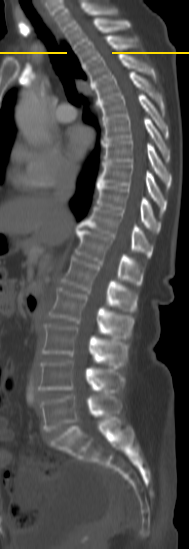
The yellow line on this side view shows where the following axial slice lies.
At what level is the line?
Level: T3.
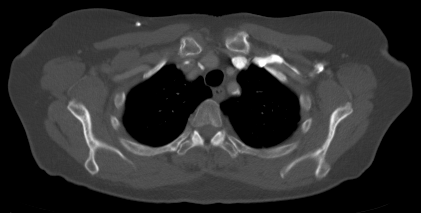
CT, axial slice, bone window.
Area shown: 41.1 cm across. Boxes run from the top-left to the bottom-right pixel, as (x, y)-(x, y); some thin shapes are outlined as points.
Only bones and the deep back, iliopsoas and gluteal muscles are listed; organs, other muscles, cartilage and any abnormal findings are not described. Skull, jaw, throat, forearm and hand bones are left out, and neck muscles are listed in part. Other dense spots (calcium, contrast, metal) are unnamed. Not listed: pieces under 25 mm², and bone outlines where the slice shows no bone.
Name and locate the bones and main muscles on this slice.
Anatomy:
- T3 vertebra: (192, 99)-(222, 126)
- Part of T4: (178, 130)-(202, 154) and (210, 132)-(237, 155)
- Left 1st rib: (258, 56)-(286, 82)
- Left 2nd rib: (300, 95)-(309, 109)
- Left 3rd rib: (301, 118)-(311, 132)
- Left 4th rib: outline (228, 133) (247, 147) (256, 150) (297, 143) (285, 154) (261, 157) (249, 152) (239, 152) (228, 139)
- Right 1st rib: (143, 59)-(165, 78)
- Right 2nd rib: (115, 92)-(125, 108)
- Right 3rd rib: (112, 116)-(118, 129)
- Right 4th rib: outline (189, 126) (188, 136) (173, 151) (151, 155) (136, 154) (119, 140) (122, 138) (157, 149) (175, 140)
- Left clavicle: (226, 32)-(250, 54)
- Right clavicle: (178, 36)-(201, 57)
- Left scapula: outline (345, 103) (351, 105) (352, 112) (337, 125) (325, 156) (329, 167) (327, 172) (317, 177) (314, 162) (305, 159) (283, 175) (291, 162) (322, 142) (330, 114)
- Right scapula: outline (73, 99) (88, 109) (95, 135) (122, 155) (99, 150) (96, 154) (98, 171) (94, 174) (85, 166) (88, 148) (82, 126) (67, 108)
- Left deep back muscles: (212, 149)-(237, 169)
- Right deep back muscles: (173, 147)-(203, 171)